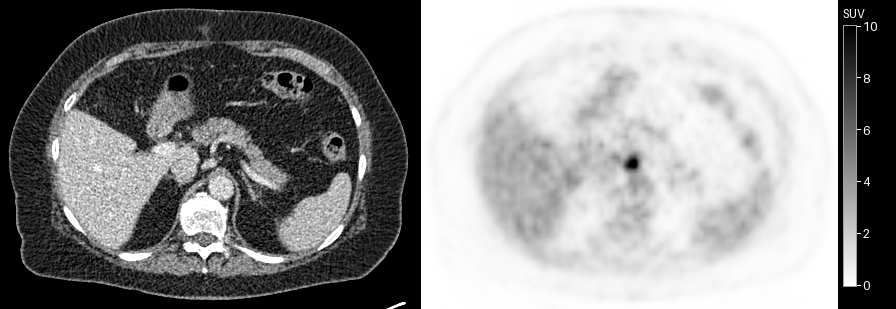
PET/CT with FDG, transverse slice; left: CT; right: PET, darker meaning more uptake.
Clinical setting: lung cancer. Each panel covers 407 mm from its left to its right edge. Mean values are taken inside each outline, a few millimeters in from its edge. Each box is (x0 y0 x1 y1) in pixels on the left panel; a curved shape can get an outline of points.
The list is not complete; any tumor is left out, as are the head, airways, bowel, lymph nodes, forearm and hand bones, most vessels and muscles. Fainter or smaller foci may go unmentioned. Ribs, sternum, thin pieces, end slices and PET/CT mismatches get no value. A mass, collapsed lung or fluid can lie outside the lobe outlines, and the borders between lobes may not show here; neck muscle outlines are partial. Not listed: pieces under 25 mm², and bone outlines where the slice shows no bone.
Abdominal level.
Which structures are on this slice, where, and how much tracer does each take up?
| Structure | Location | Uptake |
|---|---|---|
| left adrenal gland | (242 174 258 199) | - |
| right adrenal gland | (167 174 185 185) | - |
| liver | (58 110 197 247) | SUVmean 3.1 |
| pancreas | outline 210,117 223,117 243,126 249,141 258,146 263,158 288,174 285,184 278,187 256,172 246,153 228,139 221,136 208,144 196,142 192,136 193,125 | SUVmean 1.9, below the liver |
| spleen | (278 173 351 250) | SUVmean 2.6, below the liver |
| stomach | (152 73 192 124) | SUVmean 2.4, below the liver |
| aorta | (209 176 232 199) | SUVmean 3.1, similar to the liver |
| inferior vena cava | (170 159 195 181) | SUVmean 2.5, below the liver |
| portal and splenic vein | (241 160 277 187) and (152 142 177 156) | SUVmean 2.6, below the liver |
| left deep back muscles | (210 253 263 276) | SUVmean 1.0 |
| right deep back muscles | (149 251 198 273) | SUVmean 1.2 |
| vertebra | (181 199 226 236) and (184 243 228 258) | SUVmean 2.4 |
| right ribs | (65 93 75 109) and (53 139 57 158) and (64 206 83 232) and (119 254 149 259) | - |
| left ribs | (352 106 360 124) and (359 154 365 176) and (319 225 343 249) and (239 247 283 262) | - |
Further areas of uptake in the abdomen or pelvis: (202 154 218 172); peak above SUV 10, the top of the scale.